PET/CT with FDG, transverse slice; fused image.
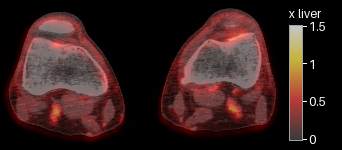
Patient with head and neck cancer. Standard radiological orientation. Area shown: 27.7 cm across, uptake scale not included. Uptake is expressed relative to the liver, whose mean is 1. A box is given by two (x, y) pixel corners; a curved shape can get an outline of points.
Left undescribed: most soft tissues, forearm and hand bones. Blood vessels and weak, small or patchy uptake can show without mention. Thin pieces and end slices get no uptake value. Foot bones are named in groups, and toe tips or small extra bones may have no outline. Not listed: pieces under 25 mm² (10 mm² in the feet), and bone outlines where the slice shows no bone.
At or near the knees.
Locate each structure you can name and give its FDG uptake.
Left femur (182, 33)-(260, 88): mean uptake 0.1 times the liver's. Right femur (22, 37)-(107, 96): mean uptake 0.1 times the liver's. The left patella is at (225, 21)-(239, 26). Right patella, (38, 18)-(73, 33), mean uptake 0.1 times the liver's.